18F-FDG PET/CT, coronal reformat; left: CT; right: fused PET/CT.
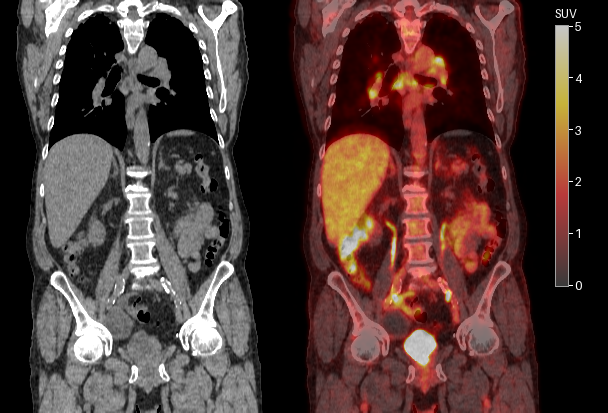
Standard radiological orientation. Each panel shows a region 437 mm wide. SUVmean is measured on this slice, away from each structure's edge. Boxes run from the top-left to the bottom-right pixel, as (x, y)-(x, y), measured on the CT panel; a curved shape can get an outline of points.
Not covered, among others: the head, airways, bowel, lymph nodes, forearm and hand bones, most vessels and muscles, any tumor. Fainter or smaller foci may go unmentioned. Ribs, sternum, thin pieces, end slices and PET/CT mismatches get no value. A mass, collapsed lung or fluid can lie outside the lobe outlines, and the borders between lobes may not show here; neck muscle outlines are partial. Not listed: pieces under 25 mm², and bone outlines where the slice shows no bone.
The plane lies in the middle of the trunk.
| Structure | Location | Uptake |
|---|---|---|
| left adrenal | (158, 151)-(169, 169) | - |
| right adrenal | (111, 158)-(117, 178) | - |
| bladder | (127, 332)-(160, 356) | peak above the display maximum of SUV 5 |
| right kidney | (88, 216)-(105, 245) | - |
| liver | (45, 134)-(111, 247) | mean SUV 2.9 |
| lower lobe of the left lung | (148, 65)-(217, 140) | mean SUV 0.5 |
| lower lobe of the right lung | (49, 91)-(125, 148) | mean SUV 0.7 |
| middle lobe of the right lung | (57, 84)-(92, 104) | mean SUV 0.5 |
| upper lobe of the left lung | (145, 12)-(201, 75) | mean SUV 0.5 |
| upper lobe of the right lung | (60, 12)-(122, 87) | mean SUV 0.6 |
| pancreas | (175, 163)-(190, 175) | - |
| spleen | (167, 130)-(191, 136) | - |
| left atrium | (128, 98)-(136, 108) | - |
| aorta | (133, 109)-(149, 164) and (138, 46)-(156, 69) | mean SUV 1.9 |
| left iliac artery | outline (160, 278) (165, 278) (168, 281) (179, 302) (179, 308) (175, 307) (172, 295) (164, 289) (159, 280) | - |
| right iliac artery | (107, 276)-(123, 303) | mean SUV 2.0 outside the focus |
| left iliac vein | (147, 278)-(161, 291) and (175, 309)-(181, 322) | - |
| right common iliac vein | (120, 267)-(128, 280) | - |
| right iliac vein | (106, 302)-(110, 310) | - |
| portal or splenic vein | (177, 160)-(183, 164) | - |
| pulmonary artery | (151, 65)-(169, 82) | mean SUV 2.5 |
| left paraspinal muscles | (142, 0)-(152, 3) | - |
| left gluteus medius | (227, 276)-(246, 335) | mean SUV 0.6 |
| right gluteus medius | (36, 293)-(56, 350) | mean SUV 0.6 |
| left gluteus minimus | (216, 285)-(232, 338) | mean SUV 0.6 |
| right gluteus minimus | (56, 292)-(70, 345) | mean SUV 0.5 |
| left iliopsoas muscle | outline (158, 225) (183, 269) (191, 295) (197, 291) (210, 272) (213, 269) (215, 271) (212, 282) (199, 307) (195, 314) (188, 319) (183, 319) (181, 304) (161, 261) (158, 249) (160, 236) and (208, 350)-(226, 379) | mean SUV 0.8 |
| right iliopsoas muscle | outline (116, 243) (119, 244) (116, 273) (104, 302) (102, 322) (96, 322) (82, 307) (70, 285) (71, 283) (86, 297) (93, 299) (101, 272) and (68, 367)-(83, 386) | mean SUV 0.7 outside the focus |
| left iliac bone and acetabulum | outline (223, 260) (231, 265) (232, 271) (220, 283) (213, 297) (212, 319) (215, 324) (211, 328) (199, 328) (193, 335) (189, 335) (187, 339) (188, 347) (183, 349) (178, 338) (180, 329) (189, 318) (196, 315) (200, 310) (206, 293) (213, 282) (217, 267) | mean SUV 0.8 |
| left pubis | (158, 364)-(168, 380) | mean SUV 0.8 |
| right iliac bone and acetabulum | outline (57, 271) (62, 272) (75, 298) (92, 321) (99, 323) (108, 330) (111, 337) (109, 354) (105, 354) (104, 346) (94, 338) (89, 338) (88, 336) (82, 338) (76, 335) (77, 323) (71, 306) (63, 293) (51, 284) (51, 276) | mean SUV 0.9 |
| right pubis | (129, 366)-(137, 382) | - |
| left femur | (191, 327)-(221, 356) | mean SUV 0.3 |
| right femur | (73, 336)-(102, 363) | mean SUV 0.4 |
| right humerus | (39, 0)-(52, 6) | - |
| left scapula | outline (226, 0) (229, 0) (229, 1) (231, 2) (232, 4) (234, 4) (235, 5) (235, 10) (233, 11) (232, 13) (229, 13) (228, 15) (226, 16) (223, 22) (221, 23) (221, 25) (219, 26) (216, 32) (216, 52) (218, 54) (218, 61) (220, 65) (220, 68) (221, 69) (221, 75) (223, 79) (223, 85) (224, 86) (224, 89) (225, 90) (225, 104) (224, 105) (224, 108) (223, 109) (223, 111) (220, 111) (219, 110) (219, 104) (220, 103) (220, 95) (221, 94) (221, 83) (220, 82) (220, 76) (219, 75) (219, 72) (217, 69) (217, 60) (216, 59) (216, 40) (214, 38) (214, 35) (213, 34) (213, 32) (211, 31) (210, 28) (208, 27) (208, 26) (206, 24) (205, 24) (203, 19) (201, 17) (198, 11) (198, 9) (199, 7) (201, 7) (201, 10) (202, 11) (202, 13) (205, 18) (207, 19) (213, 19) (214, 18) (216, 18) (217, 16) (219, 15) (220, 12) (222, 10) (222, 5) (224, 3) (224, 2) (226, 1) | mean SUV 0.7 |
| right scapula | (45, 0)-(78, 36) | mean SUV 0.9 |
| vertebrae (parts of 9 levels) | (118, 0)-(141, 8) and (137, 2)-(156, 17) and (116, 7)-(127, 17) and (123, 21)-(142, 36) and (126, 37)-(141, 52) and (128, 172)-(144, 177) and (126, 185)-(145, 191) and (127, 193)-(150, 213) and (126, 218)-(152, 238) and (128, 243)-(154, 263) and (131, 267)-(157, 275) | mean SUV 2.0 |
| right ribs | (100, 5)-(113, 11) and (78, 11)-(91, 20) and (117, 19)-(121, 27) and (65, 30)-(71, 36) and (59, 46)-(64, 55) and (56, 62)-(61, 68) and (53, 76)-(59, 83) and (51, 95)-(57, 106) and (47, 118)-(53, 131) and (42, 144)-(47, 159) and (40, 185)-(42, 196) | - |
| left ribs | (157, 4)-(179, 15) and (144, 21)-(147, 27) and (189, 25)-(196, 32) and (199, 40)-(205, 50) and (202, 54)-(207, 64) and (204, 70)-(210, 80) and (206, 88)-(212, 97) and (210, 109)-(216, 122) and (218, 135)-(223, 147) and (225, 167)-(228, 178) | - |
Increased uptake in or close to the bladder lies at (127, 330)-(158, 365); peak above the display maximum of SUV 5. On PET there is increased uptake at (90, 220)-(94, 226), in or next to the right kidney (peak above the display maximum of SUV 5).
There is a focus of increased uptake at the edge of the right iliac artery (peak above the display maximum of SUV 5), at (115, 293)-(121, 301). Focal uptake at the edge of the left iliac artery, at (169, 292)-(172, 300): peak above the display maximum of SUV 5. A focus of increased uptake lies at the edge of the right psoas muscle, at (114, 237)-(117, 259); peak above the display maximum of SUV 5. A focus of increased uptake lies in the chest, left of the midline, next to the aorta, at (158, 58)-(165, 64); peak above the display maximum of SUV 5. A focus of increased uptake lies in the chest, near the midline, at (117, 79)-(124, 87); SUV up to 4.6 here. A focus of increased uptake lies in the chest, right of the midline, next to the middle lobe of the right lung, at (92, 91)-(97, 96); SUV up to 4.4 here.
There is also increased uptake at (72, 264)-(77, 270) (peak above the display maximum of SUV 5), outside the named organs. Uptake is also increased at (64, 227)-(88, 257) and (164, 225)-(166, 238) (highest among them: peak above the display maximum of SUV 5).